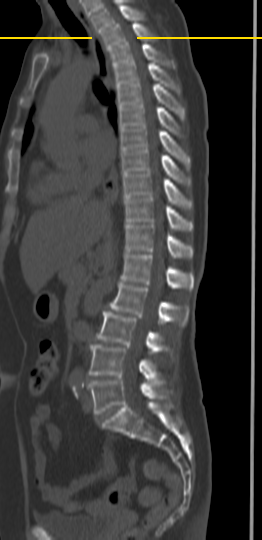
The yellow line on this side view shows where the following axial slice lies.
The slice is at T3.
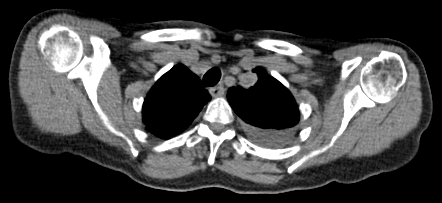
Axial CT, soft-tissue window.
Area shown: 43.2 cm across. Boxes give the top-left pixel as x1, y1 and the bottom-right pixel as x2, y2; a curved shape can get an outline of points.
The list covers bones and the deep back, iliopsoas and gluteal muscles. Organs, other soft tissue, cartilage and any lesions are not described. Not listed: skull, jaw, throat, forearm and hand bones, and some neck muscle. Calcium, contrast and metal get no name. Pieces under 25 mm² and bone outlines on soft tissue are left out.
Structures:
T3 vertebra: x1=204 y1=98 x2=232 y2=122 and outline 201,131 209,131 213,135 229,135 218,144 212,163 209,163 209,137
Part of T4: x1=187 y1=135 x2=200 y2=145 and x1=233 y1=143 x2=243 y2=153 and x1=199 y1=126 x2=208 y2=133 and x1=226 y1=131 x2=232 y2=137
Left 1st rib: x1=272 y1=72 x2=288 y2=86
Left 2nd rib: x1=299 y1=104 x2=309 y2=119
Left 3rd rib: x1=299 y1=127 x2=309 y2=140
Left 4th rib: outline 239,136 253,145 272,151 290,147 298,147 298,150 285,157 269,159 247,151
Right 1st rib: x1=155 y1=63 x2=172 y2=80
Right 2nd rib: x1=133 y1=98 x2=143 y2=111
Right 3rd rib: x1=135 y1=131 x2=146 y2=142
Right 4th rib: x1=155 y1=133 x2=189 y2=150
Left clavicle: x1=261 y1=41 x2=302 y2=55
Right clavicle: x1=141 y1=29 x2=197 y2=41
Left humerus: x1=360 y1=51 x2=405 y2=102
Right humerus: x1=39 y1=26 x2=82 y2=71
Left scapula: outline 356,84 374,104 360,107 333,145 321,151 315,159 308,157 290,171 289,167 308,147 319,148 323,139 337,132 343,115 342,92 and x1=341 y1=58 x2=360 y2=81
Right scapula: outline 92,37 100,39 109,50 109,65 97,90 99,107 112,120 115,129 130,136 137,151 135,154 125,138 111,134 100,122 99,113 82,80 68,76 83,56 93,53
Left deep back muscles: x1=218 y1=143 x2=242 y2=162
Right deep back muscles: x1=183 y1=140 x2=208 y2=162